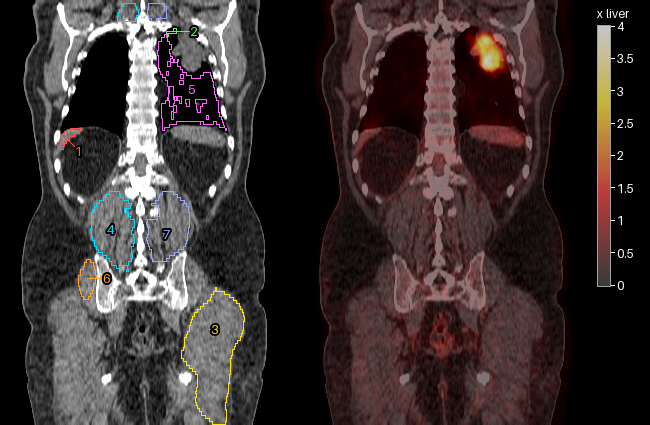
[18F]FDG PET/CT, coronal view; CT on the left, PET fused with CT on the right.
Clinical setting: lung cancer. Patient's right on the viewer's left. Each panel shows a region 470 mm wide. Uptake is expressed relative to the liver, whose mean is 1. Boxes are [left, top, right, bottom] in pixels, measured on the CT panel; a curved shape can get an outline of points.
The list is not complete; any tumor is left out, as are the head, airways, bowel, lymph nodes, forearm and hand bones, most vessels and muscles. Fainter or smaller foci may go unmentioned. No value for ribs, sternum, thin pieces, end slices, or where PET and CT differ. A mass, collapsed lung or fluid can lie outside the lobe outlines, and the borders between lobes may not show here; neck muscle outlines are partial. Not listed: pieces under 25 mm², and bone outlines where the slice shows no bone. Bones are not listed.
The plane lies in the back part of the trunk.
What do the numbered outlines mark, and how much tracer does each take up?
1: liver
2: left upper lobe
3: left gluteus maximus, mean uptake 0.3 times the liver's
4: right deep back muscles, mean uptake 0.3 times the liver's
5: left lower lobe, mean uptake 0.3 times the liver's
6: right gluteus medius, mean uptake 0.3 times the liver's
7: left deep back muscles, mean uptake 0.3 times the liver's
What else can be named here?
Right lower lobe: [62, 53, 127, 136]; mean uptake 0.3 times the liver's
Right upper lobe: [85, 34, 127, 65]; mean uptake 0.3 times the liver's
Spleen: [171, 125, 224, 146]; mean uptake 0.7 times the liver's
Right gluteus maximus: [48, 287, 104, 424]; mean uptake 0.3 times the liver's
Left gluteus medius: [186, 256, 208, 299]; mean uptake 0.2 times the liver's
An area of increased uptake lies in the chest, left of the midline, next to the left lower lobe, covering [174, 34, 206, 71]; peak above 4 times the liver's mean, the top of the scale.